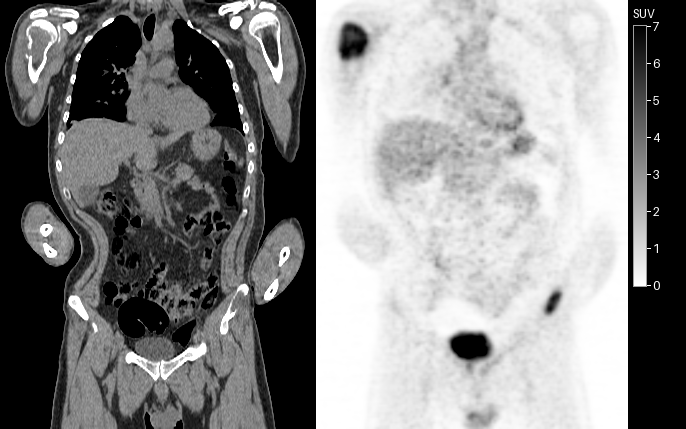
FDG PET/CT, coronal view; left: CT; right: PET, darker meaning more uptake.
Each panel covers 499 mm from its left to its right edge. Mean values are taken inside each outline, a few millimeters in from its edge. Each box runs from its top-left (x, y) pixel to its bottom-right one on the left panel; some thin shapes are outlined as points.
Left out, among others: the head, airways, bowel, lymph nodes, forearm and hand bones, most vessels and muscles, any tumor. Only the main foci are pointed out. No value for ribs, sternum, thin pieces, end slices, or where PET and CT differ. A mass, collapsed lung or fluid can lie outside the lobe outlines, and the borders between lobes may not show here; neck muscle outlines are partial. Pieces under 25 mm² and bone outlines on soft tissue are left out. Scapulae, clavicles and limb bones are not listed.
The plane lies in the middle of the trunk.
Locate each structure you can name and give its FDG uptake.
| Structure | Location | Uptake |
|---|---|---|
| gallbladder | (76, 185) to (98, 205) | mean SUV 0.9 |
| liver | (61, 118) to (179, 198) | mean SUV 2.2 |
| lower lobe of the right lung | (112, 118) to (123, 121) | - |
| middle lobe of the right lung | (68, 82) to (128, 126) | mean SUV 0.7 |
| upper lobe of the left lung | (172, 21) to (242, 130) | mean SUV 0.5 |
| upper lobe of the right lung | (73, 17) to (140, 91) | mean SUV 0.6 |
| pancreas | (134, 176) to (157, 213) and (176, 163) to (192, 181) | mean SUV 1.5 |
| spleen | (240, 159) to (241, 164) | - |
| stomach with its contents | (190, 129) to (220, 160) | mean SUV 2.7; within 1 cm of its outline or inside it: SUV up to 5.0 here |
| heart muscle | outline (177, 86) (187, 86) (200, 97) (203, 97) (210, 112) (210, 119) (207, 125) (196, 130) (173, 130) (164, 125) (162, 114) (171, 124) (176, 126) (198, 126) (204, 121) (204, 109) (196, 98) (189, 93) (171, 93) (171, 90) | mean SUV 2.1 |
| right atrium | (127, 90) to (158, 125) | mean SUV 1.5 |
| left ventricle | (160, 94) to (204, 126) | mean SUV 2.1 |
| aorta | (152, 32) to (171, 53) and (145, 81) to (165, 98) | mean SUV 1.8 |
| left iliac or femoral artery | (196, 328) to (201, 334) | - |
| right iliac or femoral artery | (115, 332) to (119, 340) | - |
| left iliac or femoral vein | (193, 332) to (199, 344) | - |
| right iliac or femoral vein | (116, 335) to (123, 351) | - |
| IVC | (135, 124) to (152, 136) | mean SUV 1.5 |
| portal or splenic vein | (122, 159) to (128, 164) and (171, 178) to (177, 183) | - |
| pulmonary artery | (147, 60) to (172, 78) | mean SUV 1.5 |
| left gluteus minimus | (232, 302) to (243, 332) | - |
| left iliopsoas muscle | (202, 294) to (232, 376) | mean SUV 0.8 |
| right iliopsoas muscle | (88, 311) to (114, 374) | mean SUV 0.7 |
| left pelvic bone | outline (202, 343) (204, 351) (201, 355) (197, 355) (195, 359) (183, 361) (165, 379) (161, 377) (160, 365) (162, 360) (175, 358) (186, 348) (198, 348) and outline (240, 285) (246, 285) (248, 289) (245, 295) (239, 297) (235, 303) (235, 312) (227, 320) (227, 331) (221, 332) (221, 320) | mean SUV 1.7 outside the focus |
| right pelvic bone | (127, 352) to (158, 379) and (68, 296) to (87, 319) | mean SUV 1.6 |
| right ribs | (102, 19) to (114, 27) and (85, 36) to (91, 42) and (76, 54) to (79, 61) and (70, 75) to (75, 83) and (66, 96) to (70, 102) and (63, 112) to (68, 121) and (59, 133) to (62, 143) and (56, 159) to (60, 169) and (63, 189) to (69, 198) | - |
| left ribs | (188, 21) to (199, 33) and (212, 41) to (217, 46) and (226, 60) to (231, 68) and (232, 84) to (237, 91) and (238, 105) to (242, 113) and (243, 124) to (248, 132) and (249, 142) to (253, 151) and (249, 161) to (252, 171) and (244, 187) to (248, 196) | - |
Increased uptake at the level of the chest, 19 cm right of the midline covers (22, 22) to (53, 61) (peak above the display maximum of SUV 7). Focal uptake at the edge of the left pelvic bone, at (229, 292) to (243, 312): SUV up to 6.7 here. A focus of increased uptake lies in the chest, right of the midline, next to the upper lobe of the right lung, at (128, 77) to (132, 81); SUV up to 3.4 here.
There is increased uptake at (133, 333) to (174, 361) (peak above the display maximum of SUV 7).